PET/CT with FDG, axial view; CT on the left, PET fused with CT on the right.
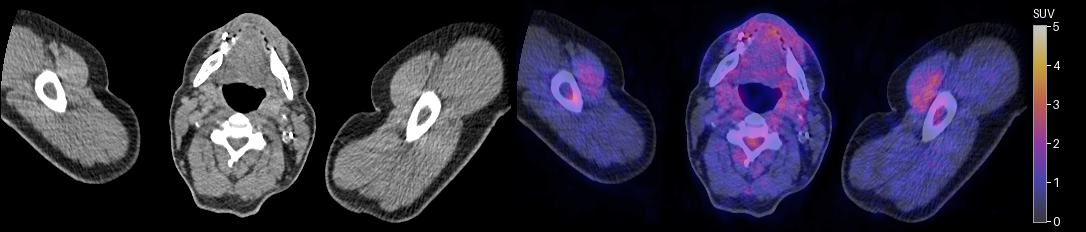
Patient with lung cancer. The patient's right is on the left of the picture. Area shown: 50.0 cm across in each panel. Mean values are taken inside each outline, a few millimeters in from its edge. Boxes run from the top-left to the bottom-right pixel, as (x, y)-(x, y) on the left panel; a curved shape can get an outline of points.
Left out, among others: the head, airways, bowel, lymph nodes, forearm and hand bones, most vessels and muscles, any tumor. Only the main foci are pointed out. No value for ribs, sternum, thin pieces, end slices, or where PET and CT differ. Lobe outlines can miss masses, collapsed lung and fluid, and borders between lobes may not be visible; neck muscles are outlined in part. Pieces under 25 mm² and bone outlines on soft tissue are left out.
Level of the middle cervical spine.
Left humerus, (406, 91)-(440, 141), mean SUV 1.4. Right humerus (35, 70)-(66, 112): mean SUV 1.4. Cervical vertebrae (parts of two levels) (229, 113)-(247, 123) and outline (224, 122) (232, 130) (243, 130) (250, 124) (250, 134) (260, 133) (265, 144) (244, 150) (229, 166) (232, 158) (228, 148) (211, 138) (215, 130) (224, 129): mean SUV 1.2.